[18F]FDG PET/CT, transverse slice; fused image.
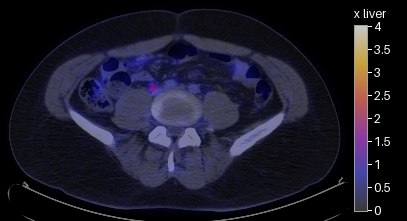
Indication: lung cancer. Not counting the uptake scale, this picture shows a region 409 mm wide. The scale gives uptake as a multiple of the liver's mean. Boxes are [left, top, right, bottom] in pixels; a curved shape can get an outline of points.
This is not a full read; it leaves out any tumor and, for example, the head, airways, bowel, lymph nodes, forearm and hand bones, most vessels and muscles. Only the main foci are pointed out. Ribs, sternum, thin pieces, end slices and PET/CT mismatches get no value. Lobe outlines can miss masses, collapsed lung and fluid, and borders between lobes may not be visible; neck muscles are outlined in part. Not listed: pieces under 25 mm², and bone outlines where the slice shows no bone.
Lower abdomen, at the iliac crests.
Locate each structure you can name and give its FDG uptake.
The left common iliac artery is at [188, 84, 198, 93]. The right common iliac artery is at [165, 80, 175, 87]. The right common iliac vein is at [155, 88, 161, 93]. Left paraspinal muscles, [179, 143, 228, 186], about 0.2 x liver. Right paraspinal muscles [116, 141, 165, 184]: about 0.2 x liver. The left psoas muscle is at [203, 92, 235, 127], about 0.2 x liver. The right psoas muscle is at [114, 90, 150, 128], about 0.3 x liver. Left iliac bone, outline 279,114 282,119 270,132 240,153 233,155 230,152 240,137, about 0.4 x liver. The right iliac bone is at outline 73,112 108,132 112,142 104,143 82,128 73,119. Vertebrae (parts of two levels) at [151, 103, 158, 116] and [148, 127, 164, 140] and [185, 128, 200, 144] and [154, 134, 169, 145] and [179, 134, 194, 146] and [168, 154, 172, 170].